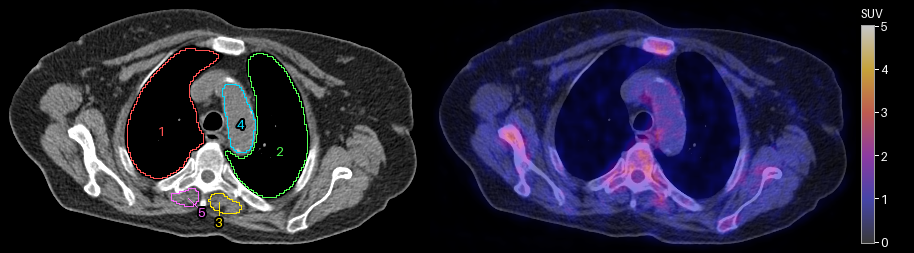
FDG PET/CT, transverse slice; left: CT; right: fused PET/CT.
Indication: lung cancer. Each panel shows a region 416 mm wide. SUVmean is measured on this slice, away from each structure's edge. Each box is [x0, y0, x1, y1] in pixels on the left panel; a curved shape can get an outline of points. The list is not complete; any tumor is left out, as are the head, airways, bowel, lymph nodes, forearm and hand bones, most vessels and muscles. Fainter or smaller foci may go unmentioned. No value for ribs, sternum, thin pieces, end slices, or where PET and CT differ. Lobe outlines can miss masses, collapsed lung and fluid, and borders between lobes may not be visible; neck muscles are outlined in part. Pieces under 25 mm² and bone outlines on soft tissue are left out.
Chest.
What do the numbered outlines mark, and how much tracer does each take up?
1: right upper lobe, SUVmean about 0.5
2: left upper lobe, SUVmean about 0.5
3: left deep back muscles, SUVmean about 1.3
4: aorta, SUVmean about 1.2
5: right deep back muscles, SUVmean about 0.9
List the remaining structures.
Left scapula: outline 338,167 350,170 351,176 338,178 333,183 327,197 307,214 305,227 290,230 289,221 303,214 327,193 333,171; SUVmean about 1.7
Right scapula: outline 79,124 88,130 96,156 122,177 122,182 133,195 131,203 116,179 103,170 94,176 99,193 94,195 85,190 90,178 84,163 84,151 68,133; SUVmean about 1.9
Sternum: [213, 36, 244, 54]
Vertebra: outline 207,144 218,145 223,154 219,175 235,190 235,198 221,189 205,192 196,184 178,192 174,189 196,170 197,153; SUVmean about 1.9
Right ribs: [139, 62, 161, 90] and [120, 148, 133, 173] and outline 190,159 193,160 191,171 172,188 162,189 159,186 159,182 178,173
Left ribs: [296, 147, 315, 190] and outline 226,165 245,189 269,205 269,209 259,209 237,193 236,186 225,176